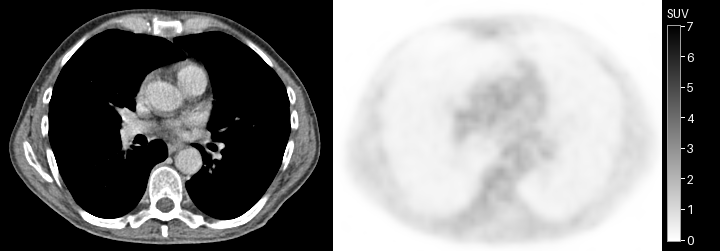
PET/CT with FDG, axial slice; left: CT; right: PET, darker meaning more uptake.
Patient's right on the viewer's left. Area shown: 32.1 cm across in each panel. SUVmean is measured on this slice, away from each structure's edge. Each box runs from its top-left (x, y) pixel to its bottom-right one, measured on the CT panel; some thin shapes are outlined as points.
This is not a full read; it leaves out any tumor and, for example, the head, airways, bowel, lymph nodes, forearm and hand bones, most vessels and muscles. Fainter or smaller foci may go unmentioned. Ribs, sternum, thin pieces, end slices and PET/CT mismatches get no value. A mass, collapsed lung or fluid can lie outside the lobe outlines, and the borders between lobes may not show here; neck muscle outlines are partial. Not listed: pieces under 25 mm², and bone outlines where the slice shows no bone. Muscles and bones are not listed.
Thoracic level.
[{"structure": "lower lobe of the left lung", "location": "(186, 146) to (279, 219)", "uptake": "mean SUV 0.4"}, {"structure": "lower lobe of the right lung", "location": "(61, 138) to (167, 217)", "uptake": "mean SUV 0.4"}, {"structure": "middle lobe of the right lung", "location": "(101, 118) to (119, 139)"}, {"structure": "upper lobe of the left lung", "location": "(174, 32) to (290, 162)", "uptake": "mean SUV 0.4"}, {"structure": "upper lobe of the right lung", "location": "(49, 30) to (184, 174)", "uptake": "mean SUV 0.3"}, {"structure": "left atrium", "location": "(169, 115) to (199, 134)"}, {"structure": "right atrium", "location": "(140, 83) to (144, 92)"}, {"structure": "aorta", "location": "(146, 81) to (180, 111) and (175, 147) to (202, 174)", "uptake": "mean SUV 1.8"}, {"structure": "pulmonary trunk", "location": "(175, 63) to (207, 97)", "uptake": "mean SUV 1.3"}, {"structure": "pulmonary artery", "location": "(121, 123) to (150, 139)"}]